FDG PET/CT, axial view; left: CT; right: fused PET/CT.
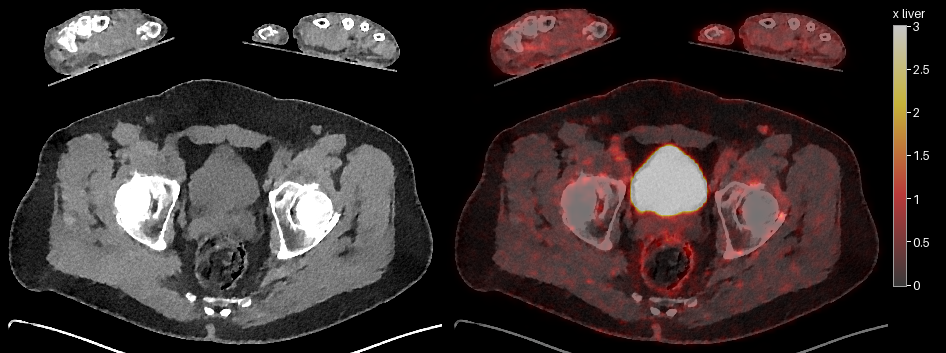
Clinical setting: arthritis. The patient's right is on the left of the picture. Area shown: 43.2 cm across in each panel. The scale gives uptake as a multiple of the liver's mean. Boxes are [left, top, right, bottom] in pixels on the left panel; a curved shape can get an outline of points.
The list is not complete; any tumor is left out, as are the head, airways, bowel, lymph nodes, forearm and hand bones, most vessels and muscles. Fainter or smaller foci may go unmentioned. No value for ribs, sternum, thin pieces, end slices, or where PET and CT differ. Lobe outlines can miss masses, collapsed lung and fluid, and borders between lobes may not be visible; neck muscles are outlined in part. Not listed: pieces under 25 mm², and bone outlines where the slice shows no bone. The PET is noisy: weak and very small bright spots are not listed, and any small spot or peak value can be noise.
Pelvic level.
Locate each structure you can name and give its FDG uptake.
Bladder [189, 148, 258, 213]: peak above the display maximum of 3 x liver. Left external iliac or femoral artery at [280, 152, 291, 161]. Right external iliac or femoral artery: [163, 145, 173, 155]. Left external iliac or femoral vein at [267, 159, 282, 177]. Right external iliac or femoral vein: [171, 153, 182, 172]. The left gluteus maximus is at outline 384,235 390,238 390,257 385,268 374,277 274,320 256,323 241,320 244,310 250,309 281,282 294,278 309,267 347,258, about 0.2 x liver. Right gluteus maximus outline 61,222 83,241 100,249 125,253 153,269 167,286 188,302 190,314 183,318 171,317 105,281 61,268 52,254: about 0.2 x liver. The left gluteus medius is at [346, 179, 387, 249], about 0.3 x liver. The right gluteus medius is at [58, 152, 96, 238], about 0.3 x liver. Left gluteus minimus [328, 169, 357, 246]: about 0.2 x liver. Right gluteus minimus, [92, 181, 120, 231], about 0.2 x liver. Left iliopsoas muscle [281, 146, 329, 181]: about 0.3 x liver. The right iliopsoas muscle is at [126, 136, 168, 174], about 0.3 x liver. Left pelvic bone around the acetabulum, [268, 181, 338, 260], about 0.3 x liver. Right iliac bone and acetabulum, [118, 174, 178, 251], about 0.3 x liver. Sacrum at [204, 298, 232, 316] and [239, 298, 249, 306] and [187, 293, 194, 302]. Left femur [296, 191, 335, 228]: about 0.1 x liver. Right femur, [113, 180, 151, 219], about 0.1 x liver.